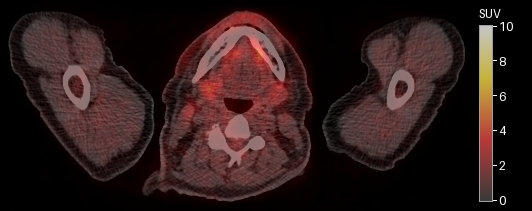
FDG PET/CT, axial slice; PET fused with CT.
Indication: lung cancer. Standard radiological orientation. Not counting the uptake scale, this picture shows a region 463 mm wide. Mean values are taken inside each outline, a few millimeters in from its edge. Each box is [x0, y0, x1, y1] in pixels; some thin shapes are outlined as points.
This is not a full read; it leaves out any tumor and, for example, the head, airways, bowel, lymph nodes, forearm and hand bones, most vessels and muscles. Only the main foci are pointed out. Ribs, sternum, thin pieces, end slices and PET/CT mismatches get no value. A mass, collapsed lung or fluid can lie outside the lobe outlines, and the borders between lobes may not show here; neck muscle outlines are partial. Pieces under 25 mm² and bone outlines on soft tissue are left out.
Level of the middle cervical spine.
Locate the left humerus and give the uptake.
At [387, 70, 413, 110]; SUVmean 0.9.
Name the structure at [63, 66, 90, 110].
Right humerus, SUVmean 1.1.
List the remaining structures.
Cervical vertebrae (parts of two levels): [229, 115, 248, 134] and outline 213,125 218,128 224,143 233,152 246,147 256,136 263,139 263,146 250,143 241,153 238,164 235,160 229,166 232,156 223,147 212,147 209,144 207,133 215,129 and [225, 127, 235, 137] and [242, 132, 248, 137] and [250, 144, 257, 149]; SUVmean 1.2
Focal uptake at the level of the middle of the neck, over 4 cm in front of the spine, at [250, 39, 267, 67]: peak SUV 4.5 in this picture. There is a focus of increased uptake at the level of the middle of the neck, right of the midline, in front of the spine (peak SUV 4.3 in this picture), at [202, 80, 221, 100]. A focus of increased uptake lies at the level of the middle of the neck, over 4 cm in front of the spine, near the midline, at [225, 48, 242, 70]; peak SUV 4.2 in this picture. Focal uptake at the level of the middle of the neck, far left of the midline, at [271, 82, 284, 99]: peak SUV 3.4 in this picture. There is a focus of increased uptake at the level of the middle of the neck, over 4 cm in front of the spine, near the midline (peak SUV 3.3 in this picture), at [224, 14, 258, 25]. Focal uptake at the level of the middle of the neck, far right of the midline, at [187, 105, 192, 115]: peak SUV 2.8 in this picture.